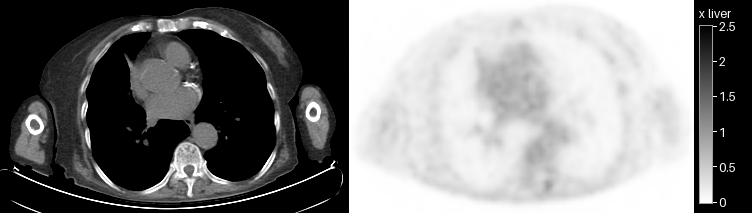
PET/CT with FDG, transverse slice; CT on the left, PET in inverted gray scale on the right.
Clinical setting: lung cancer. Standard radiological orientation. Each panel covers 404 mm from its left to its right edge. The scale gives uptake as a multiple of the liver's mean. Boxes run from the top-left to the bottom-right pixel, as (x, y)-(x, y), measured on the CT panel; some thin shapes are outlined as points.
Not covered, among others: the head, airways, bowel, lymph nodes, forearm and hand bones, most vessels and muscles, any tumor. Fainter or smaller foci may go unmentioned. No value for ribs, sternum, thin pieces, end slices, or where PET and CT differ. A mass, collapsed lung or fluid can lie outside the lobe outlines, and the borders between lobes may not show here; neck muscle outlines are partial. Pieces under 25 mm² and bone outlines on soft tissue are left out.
Thoracic level.
Left lower lobe, (198, 53)-(274, 180), mean uptake 0.1 times the liver's. Right lower lobe, (87, 108)-(189, 189), mean uptake 0.2 times the liver's. Right middle lobe (86, 64)-(140, 117) and (136, 34)-(148, 49): mean uptake 0.1 times the liver's. Left upper lobe (178, 30)-(248, 100): mean uptake 0.1 times the liver's. Right upper lobe at (94, 32)-(146, 72). Left atrium, (147, 86)-(197, 118), mean uptake 0.7 times the liver's. The right atrium is at (129, 64)-(145, 97). Right ventricle (160, 42)-(189, 67): mean uptake 0.7 times the liver's. Aorta, (140, 62)-(178, 93) and (192, 123)-(218, 149), mean uptake 0.7 times the liver's. The left deep back muscles are at (194, 180)-(222, 194), mean uptake 0.6 times the liver's. Right deep back muscles (160, 182)-(186, 195): mean uptake 0.4 times the liver's. The left humerus is at (306, 102)-(320, 121), mean uptake 0.4 times the liver's. Right humerus (26, 114)-(43, 134): mean uptake 0.5 times the liver's. The sternum is at (158, 20)-(169, 31). Vertebrae (parts of two levels) (171, 142)-(205, 182) and (186, 180)-(193, 196): mean uptake 0.8 times the liver's. Right ribs: (95, 46)-(108, 61) and (81, 77)-(89, 91) and (81, 102)-(86, 118) and (85, 129)-(90, 148) and (143, 164)-(174, 193) and (95, 166)-(118, 190). The left ribs are at (267, 84)-(274, 97) and (274, 114)-(279, 130) and (256, 151)-(275, 178) and (202, 161)-(228, 183).